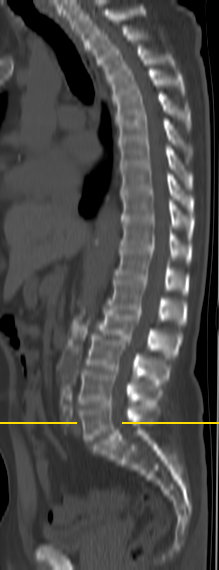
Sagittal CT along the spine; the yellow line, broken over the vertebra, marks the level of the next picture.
Level: L5.
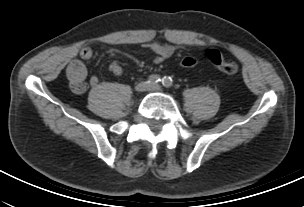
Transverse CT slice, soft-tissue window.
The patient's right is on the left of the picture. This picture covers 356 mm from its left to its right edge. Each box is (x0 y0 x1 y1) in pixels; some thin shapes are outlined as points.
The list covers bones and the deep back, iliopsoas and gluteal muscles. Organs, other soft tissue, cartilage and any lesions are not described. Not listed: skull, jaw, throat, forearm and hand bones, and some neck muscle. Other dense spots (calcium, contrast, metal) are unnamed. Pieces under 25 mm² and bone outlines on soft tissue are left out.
Labeled structures:
L5 vertebra: (139 93 185 124) and outline 142,126 146,126 154,137 159,136 165,129 171,132 169,142 164,139 155,144 156,152 153,156 149,154 153,148 150,141 145,138 132,139
Left ilium: outline 269,91 276,98 273,105 211,141 198,166 191,171 187,169 188,158 202,136 221,133 245,120 257,109 263,96
Right ilium: outline 30,76 38,78 43,90 70,114 103,129 107,141 115,150 111,165 98,155 97,144 86,127 67,116 58,105 26,86
Sacrum: (110 122 127 133) and (182 131 190 137)
Left deep back muscles: (156 149 184 177)
Right deep back muscles: (117 142 146 175)
Left gluteus medius: outline 265,112 269,114 267,123 256,135 212,158 205,158 212,143
Right gluteus medius: outline 32,95 41,98 85,130 94,142 94,150 90,151 53,130 33,104
Left psoas: (183 88 217 119)
Left iliopsoas: (209 116 238 131)
Right psoas: (88 83 131 117)
Right iliacus: (65 105 91 121)